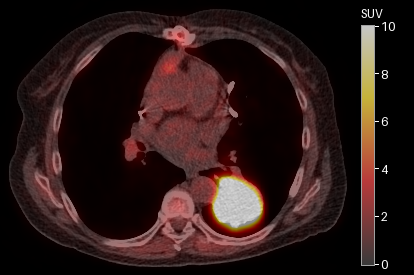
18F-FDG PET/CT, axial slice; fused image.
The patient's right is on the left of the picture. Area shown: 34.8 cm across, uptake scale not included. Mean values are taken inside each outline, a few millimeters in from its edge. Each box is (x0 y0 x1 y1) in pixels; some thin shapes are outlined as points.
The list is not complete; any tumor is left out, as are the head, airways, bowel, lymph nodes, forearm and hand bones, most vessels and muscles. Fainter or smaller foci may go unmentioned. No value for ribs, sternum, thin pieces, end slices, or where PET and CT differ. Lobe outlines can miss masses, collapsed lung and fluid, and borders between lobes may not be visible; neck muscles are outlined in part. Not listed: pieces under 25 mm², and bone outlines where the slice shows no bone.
Thoracic level.
Outlined structures:
Lower lobe of the left lung: (236 130 302 227) and (202 210 216 230); mean SUV 0.3
Lower lobe of the right lung: (62 150 185 238); mean SUV 0.3
Middle lobe of the right lung: (87 93 141 150)
Upper lobe of the left lung: (187 41 302 153); mean SUV 0.3
Upper lobe of the right lung: (59 33 171 161); mean SUV 0.3
Left atrium: (158 122 198 160); mean SUV 1.4
Right atrium: (142 68 158 101)
Aorta: (155 70 186 109) and (190 176 218 203); mean SUV 1.6
Pulmonary trunk: (189 64 215 110); mean SUV 1.3
Left paraspinal muscles: (184 239 217 253); mean SUV 1.7
Right paraspinal muscles: (146 238 174 253); mean SUV 1.7
Left scapula: (294 181 319 210)
Right scapula: (35 173 62 206)
Vertebrae (parts of two levels): (162 191 189 218) and (181 204 192 217) and (184 222 194 230) and (162 224 172 232) and (164 233 191 243)
Right ribs: (75 48 98 70) and (53 110 61 132) and (53 153 61 173) and (62 193 78 223) and outline 160,212 164,222 145,242 129,246 107,243 137,238 155,224
Left ribs: (263 50 285 67) and (296 91 306 109) and (303 128 309 149) and (289 168 302 197) and outline 196,214 210,229 232,238 246,238 270,225 272,227 262,238 249,243 218,243 211,241 194,224
Increased uptake in the left lung field, in or next to the lower lobe of the left lung covers (208 171 264 233) (peak above the display maximum of SUV 10). Focal uptake in the chest, near the midline, at (175 33 182 41): SUV up to 3.5 here.